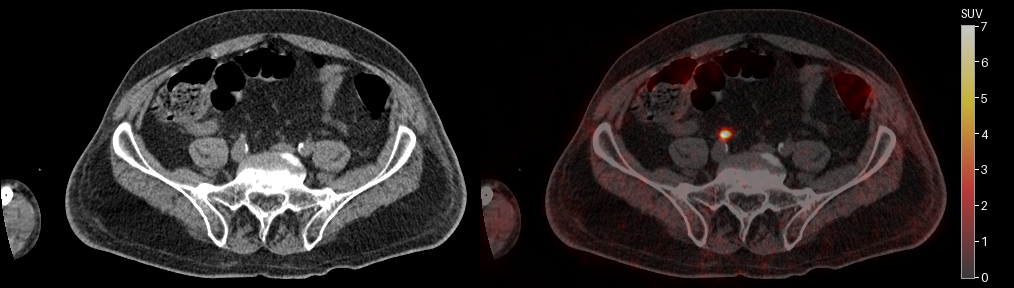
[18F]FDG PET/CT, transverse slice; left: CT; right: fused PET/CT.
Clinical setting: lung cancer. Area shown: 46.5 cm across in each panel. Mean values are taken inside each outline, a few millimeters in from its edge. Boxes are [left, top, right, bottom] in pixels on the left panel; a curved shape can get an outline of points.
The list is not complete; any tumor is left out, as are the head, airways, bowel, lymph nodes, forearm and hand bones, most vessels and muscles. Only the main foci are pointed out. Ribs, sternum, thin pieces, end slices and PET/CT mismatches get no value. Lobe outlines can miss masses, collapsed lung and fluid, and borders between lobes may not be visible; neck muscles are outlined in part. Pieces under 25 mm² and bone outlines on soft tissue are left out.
The slice passes through the pelvis.
| Structure | Location | Uptake |
|---|---|---|
| left iliac artery | [297, 142, 313, 155] | - |
| right iliac artery | [235, 135, 245, 149] | - |
| left iliac vein | [274, 142, 294, 154] | - |
| right iliac vein | [231, 145, 243, 161] | - |
| left paraspinal muscles | [271, 221, 299, 252] | mean SUV 0.3 |
| right paraspinal muscles | [231, 218, 257, 251] | mean SUV 0.3 |
| right gluteus maximus | [186, 229, 203, 240] | - |
| left gluteus medius | outline 415,152 420,156 420,174 410,192 347,228 329,231 331,222 355,198 393,178 | mean SUV 0.4 |
| right gluteus medius | outline 111,156 190,202 202,223 192,226 121,186 112,174 | mean SUV 0.5 |
| left iliacus muscle | outline 391,133 394,136 393,148 384,168 348,188 334,186 335,179 373,161 | mean SUV 0.2 |
| left psoas muscle | [312, 141, 348, 174] | mean SUV 0.2 |
| right psoas muscle | [192, 138, 227, 171] | mean SUV 0.1 |
| right iliacus muscle | [155, 162, 203, 183] | mean SUV 0.2 |
| left iliac bone | outline 399,125 406,125 415,135 415,144 407,159 386,179 345,202 327,221 320,240 311,249 305,248 302,236 305,226 330,200 333,192 354,191 384,170 393,153 | mean SUV 0.4 |
| right iliac bone | outline 123,121 128,121 135,145 156,171 192,188 203,184 201,196 226,223 223,245 213,242 206,221 188,197 116,153 113,132 | mean SUV 0.4 |
| sacrum | [202, 166, 332, 233] | mean SUV 0.2 |
| vertebra | [287, 154, 297, 162] | - |
Further areas of uptake in the abdomen or pelvis: [240, 130, 250, 137]; peak above the display maximum of SUV 7.